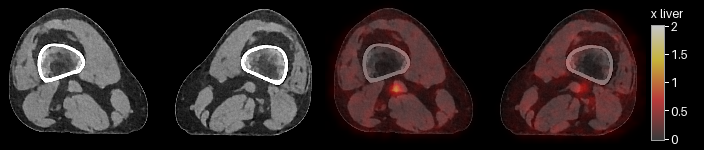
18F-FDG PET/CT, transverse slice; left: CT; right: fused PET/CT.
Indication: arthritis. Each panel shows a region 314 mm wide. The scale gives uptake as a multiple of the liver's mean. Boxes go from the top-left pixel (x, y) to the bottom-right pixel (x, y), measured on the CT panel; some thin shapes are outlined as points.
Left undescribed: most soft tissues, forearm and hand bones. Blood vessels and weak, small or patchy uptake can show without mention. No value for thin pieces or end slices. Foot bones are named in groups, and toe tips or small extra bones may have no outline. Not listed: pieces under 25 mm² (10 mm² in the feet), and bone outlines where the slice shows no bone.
Thigh level.
[{"structure": "left femur", "location": "(241, 44) to (287, 85)", "uptake": "about 0.1 x liver"}, {"structure": "right femur", "location": "(36, 43) to (85, 81)", "uptake": "about 0.1 x liver"}]